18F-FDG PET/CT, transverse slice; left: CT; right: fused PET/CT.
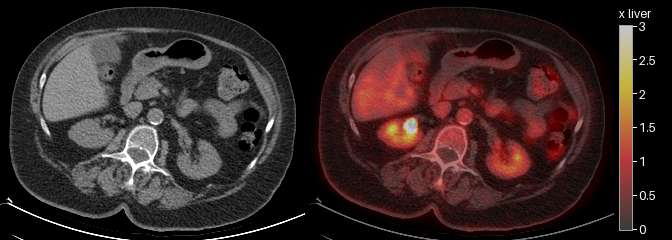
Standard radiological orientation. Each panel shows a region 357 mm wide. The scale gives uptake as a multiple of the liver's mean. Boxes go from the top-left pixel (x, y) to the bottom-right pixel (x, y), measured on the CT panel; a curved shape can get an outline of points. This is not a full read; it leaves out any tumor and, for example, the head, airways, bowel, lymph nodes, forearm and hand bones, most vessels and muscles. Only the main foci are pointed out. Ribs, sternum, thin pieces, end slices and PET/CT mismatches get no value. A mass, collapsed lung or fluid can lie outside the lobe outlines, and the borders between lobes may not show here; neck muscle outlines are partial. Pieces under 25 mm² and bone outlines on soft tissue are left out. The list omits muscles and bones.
Abdomen.
Anatomy and uptake:
- Gallbladder: (90, 37) to (121, 63); mean uptake 0.5 times the liver's
- Left kidney: (177, 141) to (221, 178); mean uptake 1.2 times the liver's
- Right kidney: (69, 119) to (113, 147); mean uptake 1.6 times the liver's
- Liver: (42, 43) to (108, 122); mean uptake on this slice 0.9 times the whole liver's mean
- Pancreas: (135, 76) to (158, 99); mean uptake 0.7 times the liver's
- Stomach: (132, 38) to (210, 74); mean uptake 0.3 times the liver's
- Aorta: (147, 108) to (163, 124); mean uptake 1.0 times the liver's
- Inferior vena cava: (123, 102) to (141, 116); mean uptake 0.9 times the liver's
Increased uptake in or close to the right kidney lies at (80, 126) to (86, 132) and (94, 118) to (108, 137); highest among them: peak above 3 times the liver's mean, the top of the scale.